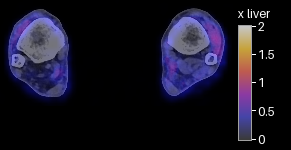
18F-FDG PET/CT, axial view; PET fused with CT.
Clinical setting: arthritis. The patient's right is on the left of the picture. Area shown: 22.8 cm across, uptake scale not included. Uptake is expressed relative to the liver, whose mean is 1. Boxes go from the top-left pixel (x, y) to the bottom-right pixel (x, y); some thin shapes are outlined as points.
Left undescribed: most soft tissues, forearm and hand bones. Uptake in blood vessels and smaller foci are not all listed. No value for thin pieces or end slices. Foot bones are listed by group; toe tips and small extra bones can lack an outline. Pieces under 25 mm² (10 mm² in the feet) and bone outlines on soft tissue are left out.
The slice passes through the lower legs.
[{"structure": "left fibula", "location": "(205, 52) to (218, 63)"}, {"structure": "right fibula", "location": "(11, 52) to (24, 67)"}, {"structure": "left tibia", "location": "(168, 17) to (210, 54)", "uptake": "mean uptake 0.1 times the liver's"}, {"structure": "right tibia", "location": "(17, 17) to (64, 62)", "uptake": "mean uptake 0.1 times the liver's"}]